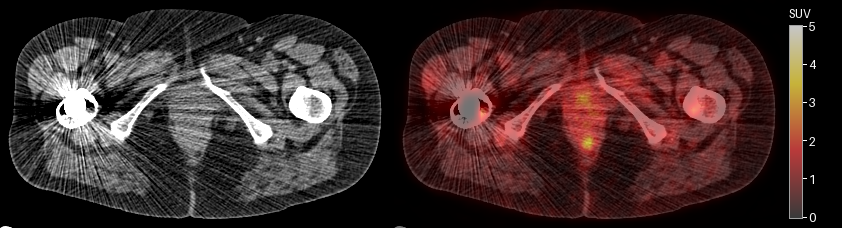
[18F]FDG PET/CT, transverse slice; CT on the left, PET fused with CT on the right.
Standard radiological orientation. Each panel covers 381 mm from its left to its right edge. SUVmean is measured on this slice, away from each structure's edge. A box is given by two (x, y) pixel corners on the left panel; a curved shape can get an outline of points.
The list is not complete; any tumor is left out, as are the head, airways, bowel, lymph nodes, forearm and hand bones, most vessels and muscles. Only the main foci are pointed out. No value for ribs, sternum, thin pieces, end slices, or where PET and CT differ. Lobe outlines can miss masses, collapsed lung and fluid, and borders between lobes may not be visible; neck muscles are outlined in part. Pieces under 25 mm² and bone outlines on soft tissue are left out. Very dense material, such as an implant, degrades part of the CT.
Pelvic level.
Left gluteus maximus, (242, 133)-(339, 197), SUVmean 0.7. Right gluteus maximus, (46, 146)-(145, 191), SUVmean 0.7. Left iliopsoas (283, 73)-(301, 89): SUVmean 1.1. Left inferior pubic (ischiopubic) ramus and ischium outline (202, 67) (214, 86) (230, 93) (249, 115) (270, 127) (271, 135) (264, 143) (256, 143) (239, 115) (215, 92) (200, 85) (199, 70): SUVmean 1.2. Right hip bone, outline (159, 84) (165, 84) (165, 88) (139, 112) (128, 134) (115, 138) (111, 132) (112, 122) (133, 109) (149, 90), SUVmean 1.3. The left femur is at (288, 86)-(331, 123), SUVmean 1.4. Right femur, (57, 88)-(98, 128), SUVmean 0.5.